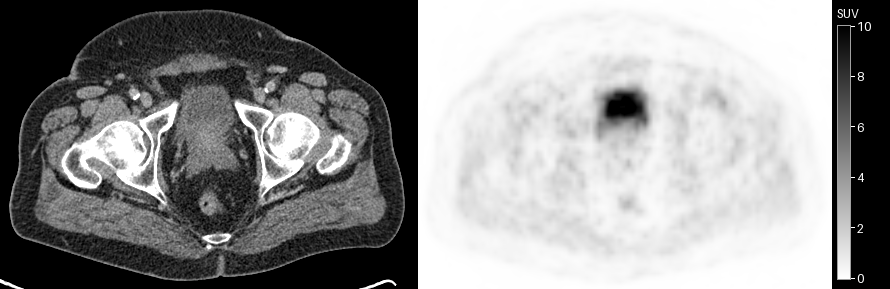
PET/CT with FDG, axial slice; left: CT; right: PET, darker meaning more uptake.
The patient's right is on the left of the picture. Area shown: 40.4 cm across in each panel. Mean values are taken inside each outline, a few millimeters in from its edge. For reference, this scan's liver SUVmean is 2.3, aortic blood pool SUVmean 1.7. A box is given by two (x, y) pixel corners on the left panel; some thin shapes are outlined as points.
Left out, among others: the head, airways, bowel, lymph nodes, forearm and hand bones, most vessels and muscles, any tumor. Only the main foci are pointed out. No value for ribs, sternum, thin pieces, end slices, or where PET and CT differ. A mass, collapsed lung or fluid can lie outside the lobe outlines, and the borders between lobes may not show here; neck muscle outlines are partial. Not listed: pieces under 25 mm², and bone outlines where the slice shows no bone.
The slice passes through the pelvis.
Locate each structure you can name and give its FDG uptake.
[{"structure": "bladder", "location": "(176, 87)-(233, 138)", "uptake": "peak above the display maximum of SUV 10"}, {"structure": "left femoral artery", "location": "(264, 81)-(275, 92)"}, {"structure": "right femoral artery", "location": "(129, 88)-(138, 98)"}, {"structure": "left femoral vein", "location": "(255, 88)-(265, 101)"}, {"structure": "right femoral vein", "location": "(139, 91)-(152, 106)"}, {"structure": "left gluteus maximus", "location": "(239, 167)-(380, 252)", "uptake": "mean SUV 1.1"}, {"structure": "right gluteus maximus", "location": "(41, 182)-(195, 257)", "uptake": "mean SUV 1.1"}, {"structure": "right gluteus medius", "location": "(50, 148)-(57, 163)"}, {"structure": "left iliopsoas muscle", "location": "(279, 84)-(314, 109)", "uptake": "mean SUV 2.1"}, {"structure": "right iliopsoas muscle", "location": "(98, 96)-(128, 115)", "uptake": "mean SUV 1.7"}, {"structure": "left pelvic bone around the acetabulum", "location": "outline (235, 101) (271, 111) (272, 120) (275, 120) (272, 124) (270, 121) (263, 131) (263, 140) (278, 153) (303, 162) (292, 175) (270, 187) (263, 195) (259, 193) (262, 165) (255, 133) (241, 120)", "uptake": "mean SUV 1.3"}, {"structure": "right pelvic bone around the acetabulum", "location": "outline (173, 102) (178, 104) (174, 120) (161, 133) (157, 153) (155, 173) (163, 193) (161, 201) (146, 190) (130, 186) (116, 173) (134, 164) (146, 148) (149, 150) (149, 136) (139, 121)", "uptake": "mean SUV 1.5"}, {"structure": "coccyx or lowest sacrum", "location": "(202, 233)-(229, 247)"}, {"structure": "left femur", "location": "(268, 112)-(351, 172)", "uptake": "mean SUV 0.8"}, {"structure": "right femur", "location": "(61, 121)-(146, 187)", "uptake": "mean SUV 0.8"}]